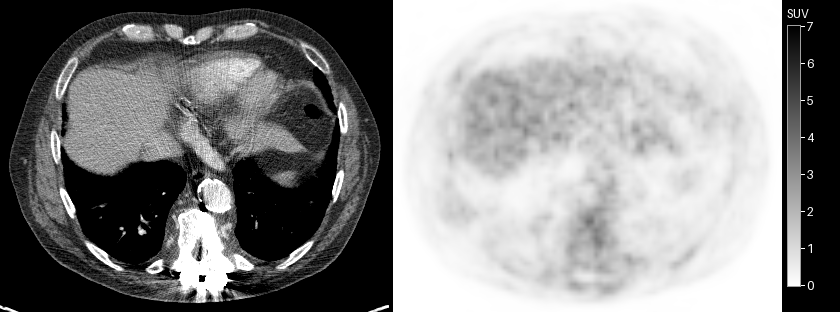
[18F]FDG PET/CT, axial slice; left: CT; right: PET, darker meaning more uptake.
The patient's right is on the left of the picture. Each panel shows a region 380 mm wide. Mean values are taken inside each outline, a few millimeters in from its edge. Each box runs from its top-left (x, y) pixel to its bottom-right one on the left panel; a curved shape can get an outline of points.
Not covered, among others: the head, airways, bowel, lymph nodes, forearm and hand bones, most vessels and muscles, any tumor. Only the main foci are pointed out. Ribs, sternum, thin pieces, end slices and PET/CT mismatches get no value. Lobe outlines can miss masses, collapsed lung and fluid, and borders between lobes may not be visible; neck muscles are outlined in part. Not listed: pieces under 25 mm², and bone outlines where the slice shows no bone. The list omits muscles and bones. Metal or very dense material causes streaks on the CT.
Lower chest and upper abdomen.
Liver (63, 69) to (171, 168) and (252, 126) to (294, 150): SUVmean 2.2. Left lower lobe, (233, 126) to (339, 259), SUVmean 0.6, well below the liver. The right lower lobe is at (63, 160) to (185, 265), SUVmean 0.6, well below the liver. Left upper lobe: (314, 68) to (332, 102). Spleen: (277, 171) to (293, 182). Myocardium (223, 66) to (284, 141): SUVmean 1.2, below the liver. Right ventricle (180, 51) to (261, 115): SUVmean 1.6, below the liver. Aorta, (197, 179) to (230, 211), SUVmean 1.9, similar to the liver. Inferior vena cava (140, 134) to (179, 161): SUVmean 1.5, below the liver.